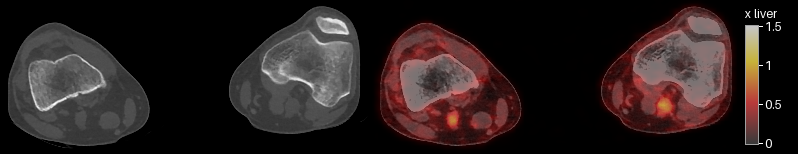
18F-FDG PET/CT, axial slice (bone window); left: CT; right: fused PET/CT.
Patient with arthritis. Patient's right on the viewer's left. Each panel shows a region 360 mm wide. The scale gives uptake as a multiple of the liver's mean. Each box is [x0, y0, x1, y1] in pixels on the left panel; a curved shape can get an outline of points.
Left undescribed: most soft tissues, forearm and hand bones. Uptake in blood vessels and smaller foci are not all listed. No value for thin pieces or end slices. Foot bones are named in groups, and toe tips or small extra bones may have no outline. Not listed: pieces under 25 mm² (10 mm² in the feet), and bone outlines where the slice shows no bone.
Level of the knees.
Structures:
Left femur: [262, 29, 352, 106]; about 0.1 x liver
Right femur: [27, 52, 108, 111]; about 0.1 x liver
Left kneecap: [316, 13, 351, 35]; about 0.1 x liver